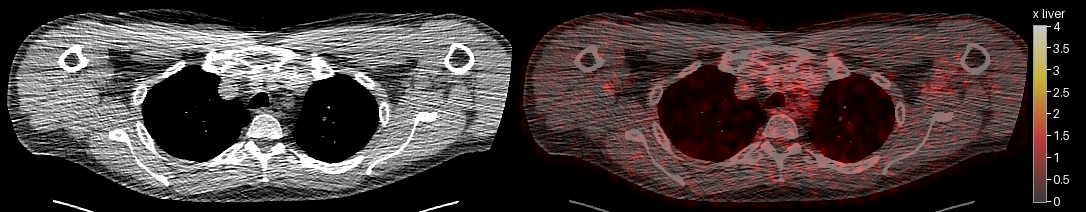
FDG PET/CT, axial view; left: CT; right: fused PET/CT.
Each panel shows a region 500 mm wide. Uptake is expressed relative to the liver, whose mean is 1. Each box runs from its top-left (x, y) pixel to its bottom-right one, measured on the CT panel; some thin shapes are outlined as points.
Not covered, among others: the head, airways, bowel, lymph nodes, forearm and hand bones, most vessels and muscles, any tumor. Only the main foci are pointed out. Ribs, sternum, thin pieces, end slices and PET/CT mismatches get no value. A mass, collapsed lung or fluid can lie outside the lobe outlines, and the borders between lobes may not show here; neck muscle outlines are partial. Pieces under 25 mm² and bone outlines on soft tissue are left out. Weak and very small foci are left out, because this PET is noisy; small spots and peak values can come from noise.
Thoracic level.
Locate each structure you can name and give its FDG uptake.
On this slice:
- Left upper lobe: (293, 79) to (377, 160); mean uptake 0.3 times the liver's
- Right upper lobe: (143, 68) to (248, 160); mean uptake 0.3 times the liver's
- Left deep back muscles: (269, 158) to (302, 182); mean uptake 0.5 times the liver's
- Right deep back muscles: (228, 158) to (259, 182); mean uptake 0.5 times the liver's
- Left clavicle: (291, 65) to (299, 78)
- Left humerus: (444, 43) to (473, 73); mean uptake 0.2 times the liver's
- Right humerus: (58, 45) to (86, 71); mean uptake 0.2 times the liver's
- Left scapula: outline (421, 111) (434, 111) (436, 116) (431, 121) (419, 122) (411, 138) (400, 151) (378, 162) (367, 173) (371, 163) (396, 151) (404, 144) (412, 131) (416, 116)
- Right scapula: outline (116, 129) (125, 132) (135, 156) (150, 171) (164, 176) (167, 184) (143, 168) (125, 142) (109, 136) (110, 131)
- Sternum: (235, 45) to (294, 74)
- Vertebrae (parts of two levels): (248, 115) to (282, 137) and (246, 141) to (256, 148) and (272, 143) to (283, 149) and (246, 149) to (283, 169) and (232, 150) to (245, 163) and (289, 157) to (296, 162); mean uptake 0.5 times the liver's
- Right ribs: (203, 52) to (222, 72) and (161, 63) to (183, 77) and (134, 86) to (146, 103) and (137, 123) to (154, 151) and outline (241, 142) (243, 144) (228, 162) (211, 165) (204, 164) (214, 159) (224, 150)
- Left ribs: (312, 58) to (334, 79) and (355, 73) to (373, 86) and (380, 103) to (388, 123) and outline (294, 151) (328, 164) (345, 163) (358, 157) (362, 159) (342, 173) (326, 173) (322, 169) (302, 164)